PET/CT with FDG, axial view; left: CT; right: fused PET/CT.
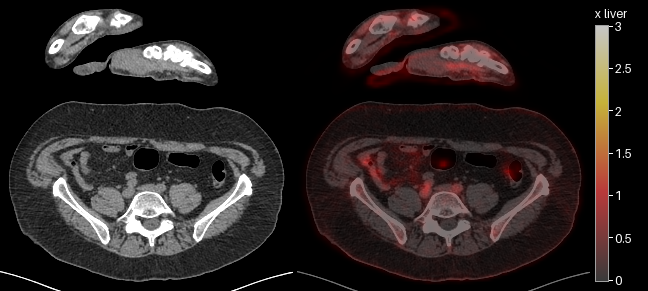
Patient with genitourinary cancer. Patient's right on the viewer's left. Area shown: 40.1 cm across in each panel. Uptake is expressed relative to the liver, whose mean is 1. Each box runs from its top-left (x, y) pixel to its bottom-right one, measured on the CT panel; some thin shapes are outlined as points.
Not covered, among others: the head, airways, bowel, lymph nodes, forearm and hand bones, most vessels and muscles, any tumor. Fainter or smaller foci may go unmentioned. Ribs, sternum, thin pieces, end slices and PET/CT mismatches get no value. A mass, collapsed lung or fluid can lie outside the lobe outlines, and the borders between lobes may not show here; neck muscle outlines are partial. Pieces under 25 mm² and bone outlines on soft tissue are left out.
Level of the iliac crests.
Anatomy and uptake:
- Left iliac artery: (158, 183) to (166, 190)
- Right iliac artery: (127, 180) to (136, 187)
- Left iliac vein: (140, 185) to (162, 193)
- Right iliac vein: (122, 188) to (132, 198)
- Left deep back muscles: (158, 232) to (191, 254); mean uptake 0.1 times the liver's
- Right deep back muscles: (111, 232) to (147, 256); mean uptake 0.1 times the liver's
- Left gluteus medius: (206, 197) to (248, 237); mean uptake 0.1 times the liver's
- Right gluteus medius: outline (57, 200) (61, 200) (82, 216) (91, 225) (96, 237) (88, 237) (66, 221) (56, 206); mean uptake 0.1 times the liver's
- Left psoas: (168, 183) to (199, 210); mean uptake 0.1 times the liver's
- Left iliacus: outline (234, 182) (235, 184) (232, 191) (225, 199) (206, 213) (200, 213) (212, 200) (227, 191)
- Right iliopsoas: (72, 188) to (124, 216); mean uptake 0.1 times the liver's
- Left ilium: outline (242, 174) (249, 177) (251, 193) (242, 196) (219, 213) (206, 227) (200, 240) (196, 242) (193, 237) (195, 223) (214, 211) (231, 195); mean uptake 0.3 times the liver's
- Right ilium: outline (60, 177) (64, 179) (74, 200) (86, 212) (106, 225) (109, 236) (106, 244) (100, 240) (94, 227) (83, 215) (59, 196) (54, 195) (53, 185); mean uptake 0.3 times the liver's
- Vertebra: (118, 192) to (173, 222) and outline (137, 223) (143, 230) (149, 232) (157, 231) (162, 223) (169, 224) (172, 227) (156, 235) (151, 245) (146, 235) (139, 232) (128, 232) (129, 228); mean uptake 0.2 times the liver's